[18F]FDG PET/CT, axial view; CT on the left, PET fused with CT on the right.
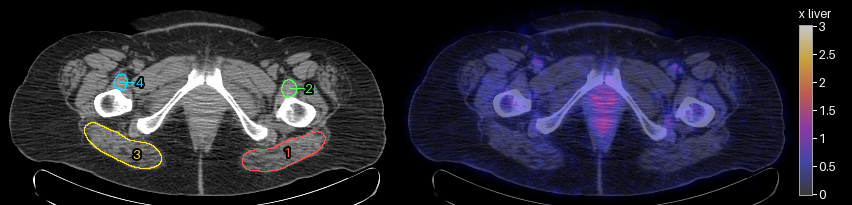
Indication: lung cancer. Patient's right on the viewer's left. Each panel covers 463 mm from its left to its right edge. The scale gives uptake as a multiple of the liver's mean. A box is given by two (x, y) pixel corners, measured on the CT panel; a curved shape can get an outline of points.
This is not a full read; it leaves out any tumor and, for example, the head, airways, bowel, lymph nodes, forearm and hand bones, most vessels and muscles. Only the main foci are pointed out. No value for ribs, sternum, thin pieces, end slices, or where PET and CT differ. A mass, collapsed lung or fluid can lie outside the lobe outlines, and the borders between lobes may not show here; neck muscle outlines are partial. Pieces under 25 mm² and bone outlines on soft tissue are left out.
Pelvis.
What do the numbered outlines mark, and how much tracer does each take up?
1: left gluteus maximus, mean uptake 0.2 times the liver's
2: left iliopsoas
3: right gluteus maximus, mean uptake 0.3 times the liver's
4: right iliopsoas
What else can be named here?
Left ischium and pubic bone: outline (214, 68) (219, 70) (225, 90) (247, 117) (266, 129) (263, 138) (252, 138) (230, 104) (206, 82) (209, 72); mean uptake 0.4 times the liver's
Right ischium and pubic bone: outline (193, 70) (202, 74) (202, 83) (180, 97) (156, 129) (149, 133) (141, 132) (137, 127) (138, 121) (159, 111) (186, 84); mean uptake 0.4 times the liver's
Left femur: (278, 97)-(315, 126); mean uptake 0.6 times the liver's
Right femur: (94, 89)-(131, 116); mean uptake 0.6 times the liver's